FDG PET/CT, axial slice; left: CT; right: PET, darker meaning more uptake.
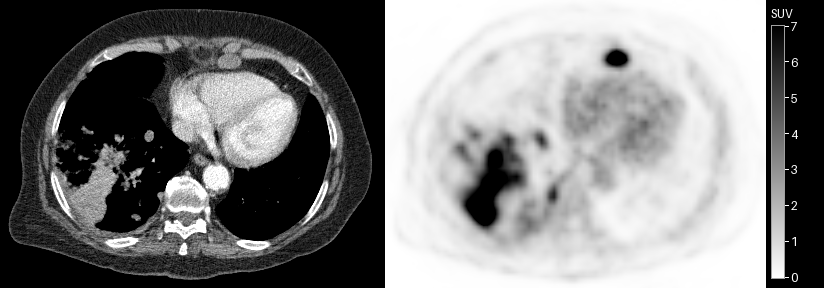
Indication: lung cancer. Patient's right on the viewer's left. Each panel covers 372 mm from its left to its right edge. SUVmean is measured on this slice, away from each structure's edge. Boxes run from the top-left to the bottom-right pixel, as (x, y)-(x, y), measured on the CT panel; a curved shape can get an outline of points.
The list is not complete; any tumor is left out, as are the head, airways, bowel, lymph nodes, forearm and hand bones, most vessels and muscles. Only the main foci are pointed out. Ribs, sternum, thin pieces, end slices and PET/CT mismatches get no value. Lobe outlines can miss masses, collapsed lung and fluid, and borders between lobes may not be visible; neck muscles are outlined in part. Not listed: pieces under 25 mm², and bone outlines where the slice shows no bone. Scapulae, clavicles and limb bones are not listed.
The slice passes through the chest.
Left lower lobe (217, 98)-(328, 240): SUVmean about 0.5. Right lower lobe, (57, 84)-(187, 232) and (69, 171)-(90, 183), SUVmean about 1.0 outside the focus. The right middle lobe is at (81, 53)-(164, 95), SUVmean about 0.5. Myocardium outline (275, 88) (287, 91) (298, 104) (299, 118) (293, 137) (271, 160) (246, 163) (237, 158) (234, 151) (256, 153) (270, 147) (288, 123) (291, 104) (276, 95) (263, 98) (231, 123) (224, 137) (220, 118) (254, 91): SUVmean about 2.1. The right atrium is at (169, 78)-(217, 140), SUVmean about 2.5. Left ventricle (225, 96)-(290, 152): SUVmean about 2.9. Right ventricle (198, 71)-(278, 118): SUVmean about 2.5. The aorta is at (203, 165)-(230, 191), SUVmean about 2.5. Inferior vena cava at (172, 122)-(182, 140). The left deep back muscles are at (189, 236)-(233, 257), SUVmean about 1.1. Right deep back muscles, (135, 235)-(177, 254), SUVmean about 1.1. Vertebrae (parts of three levels) at (168, 176)-(204, 194) and (166, 204)-(204, 212) and (157, 222)-(205, 238) and (180, 242)-(185, 254). The right ribs are at (91, 50)-(110, 64) and (52, 102)-(64, 135) and (52, 173)-(73, 218) and (108, 238)-(138, 246). Left ribs: (292, 64)-(311, 84) and (326, 115)-(336, 147) and (302, 182)-(327, 224) and (205, 208)-(209, 216) and (236, 239)-(267, 249).
Increased uptake in the right lung field, in or next to the right lower lobe covers (76, 135)-(139, 229) (peak over SUV 7, where the scale ends). A focus of increased uptake lies in the chest, left of the midline, next to the right ventricle, at (219, 49)-(243, 67); peak over SUV 7, where the scale ends. Focal uptake in the chest, right of the midline, next to the right lower lobe and the spine, at (163, 187)-(172, 202): peak SUV 6.0 in this picture. There is a focus of increased uptake at the edge of the right lower lobe (peak SUV 5.9 in this picture), at (151, 134)-(160, 146). A focus of increased uptake lies in the right lung field, in or next to the right lower lobe, at (72, 145)-(81, 156); peak SUV 4.7 in this picture.